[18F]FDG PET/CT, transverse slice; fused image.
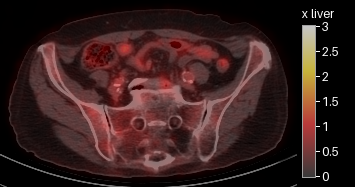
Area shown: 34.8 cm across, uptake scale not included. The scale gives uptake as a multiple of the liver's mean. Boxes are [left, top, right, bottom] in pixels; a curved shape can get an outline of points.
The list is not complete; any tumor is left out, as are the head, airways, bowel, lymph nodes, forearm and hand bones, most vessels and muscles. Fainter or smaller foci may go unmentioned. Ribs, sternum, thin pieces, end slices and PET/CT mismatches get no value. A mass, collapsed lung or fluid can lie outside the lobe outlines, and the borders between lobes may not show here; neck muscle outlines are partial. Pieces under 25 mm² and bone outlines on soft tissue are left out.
Pelvis.
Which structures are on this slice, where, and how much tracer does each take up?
Left iliac artery at [181, 71, 193, 82]. Right iliac artery at [113, 77, 124, 85]. Left iliac vein at [176, 79, 194, 90]. Right iliac vein at [108, 86, 119, 94]. The right deep back muscles are at [125, 159, 141, 167]. Left gluteus maximus at [220, 133, 237, 148]. The right gluteus maximus is at outline 54,127 62,127 81,136 100,161 93,161 70,147 55,135, mean uptake 0.2 times the liver's. Left gluteus medius, [221, 70, 265, 132], mean uptake 0.2 times the liver's. The right gluteus medius is at outline 33,74 39,75 86,122 88,133 67,126 41,109 30,81, mean uptake 0.3 times the liver's. Right gluteus minimus: [42, 66, 55, 89]. The left iliacus is at outline 244,64 242,77 233,90 220,97 213,98 210,96 213,91 228,84. Left psoas, [189, 64, 208, 82], mean uptake 0.3 times the liver's. Right iliacus outline 60,70 84,89 94,91 98,95 98,100 89,102 74,95 62,81: mean uptake 0.3 times the liver's. The right psoas is at [92, 71, 109, 86], mean uptake 0.3 times the liver's. The left ilium is at outline 255,41 267,48 270,55 268,67 255,73 226,107 218,125 215,151 204,161 198,155 195,134 203,124 207,103 230,95 238,86 246,69 250,44, mean uptake 0.4 times the liver's. Right ilium outline 48,43 54,46 56,69 68,90 81,101 102,106 114,147 111,161 98,152 89,123 78,105 52,82 42,54 38,51 41,45: mean uptake 0.6 times the liver's. Sacrum [105, 88, 205, 169]: mean uptake 0.4 times the liver's.